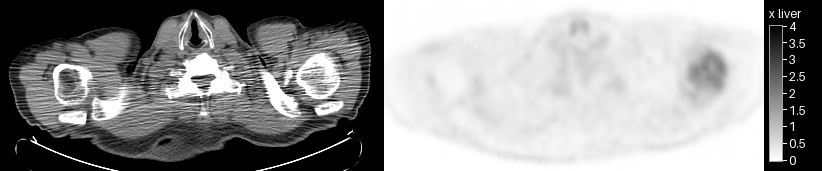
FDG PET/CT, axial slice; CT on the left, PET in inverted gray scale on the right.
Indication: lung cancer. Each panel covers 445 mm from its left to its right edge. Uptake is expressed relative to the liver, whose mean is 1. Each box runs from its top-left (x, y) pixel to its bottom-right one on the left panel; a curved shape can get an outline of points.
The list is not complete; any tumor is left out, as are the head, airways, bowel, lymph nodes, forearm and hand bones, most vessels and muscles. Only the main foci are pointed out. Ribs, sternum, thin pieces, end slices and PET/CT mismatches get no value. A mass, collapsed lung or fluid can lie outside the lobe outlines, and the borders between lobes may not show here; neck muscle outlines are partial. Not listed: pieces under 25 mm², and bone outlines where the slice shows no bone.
The slice passes through the lower neck.
Anatomy and uptake:
- Left deep back muscles (part): (211, 95) to (233, 118); mean uptake 0.4 times the liver's
- Right deep back muscles (part): (174, 97) to (197, 118); mean uptake 0.4 times the liver's
- Left clavicle: (263, 75) to (299, 116); mean uptake 0.4 times the liver's
- Right clavicle: (92, 99) to (123, 119)
- Left humerus: (296, 53) to (339, 99); mean uptake 1.4 times the liver's
- Right humerus: (53, 63) to (90, 106); mean uptake 0.2 times the liver's
- Left scapula: (316, 101) to (341, 113)
- Right scapula: (60, 107) to (85, 123)
- Vertebrae (parts of three levels): (192, 54) to (210, 63) and outline (210, 60) (221, 71) (224, 67) (233, 67) (213, 90) (207, 90) (216, 77) (211, 72) (192, 75) (189, 82) (185, 83) (170, 74) (171, 71) (185, 74) (185, 63) (200, 64) and (217, 77) to (240, 92) and (167, 82) to (194, 98) and (192, 86) to (199, 90)
There is a focus of increased uptake in the left arm or shoulder (peak uptake 1.9 times the liver's mean), at (325, 52) to (341, 75).